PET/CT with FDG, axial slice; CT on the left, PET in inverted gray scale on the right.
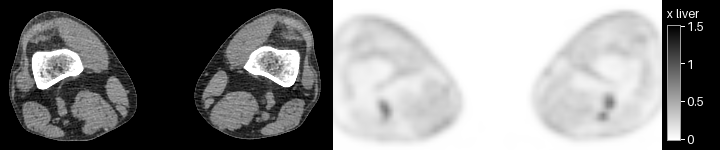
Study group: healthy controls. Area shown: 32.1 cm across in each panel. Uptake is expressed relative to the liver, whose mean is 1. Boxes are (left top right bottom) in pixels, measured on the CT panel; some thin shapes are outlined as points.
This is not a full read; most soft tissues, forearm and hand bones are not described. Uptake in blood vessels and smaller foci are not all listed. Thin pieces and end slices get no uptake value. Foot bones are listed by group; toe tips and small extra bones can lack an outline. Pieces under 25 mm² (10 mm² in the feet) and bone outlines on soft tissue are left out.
Level of the knees.
The left femur is at (244 46 299 86), mean uptake 0.1 times the liver's. The right femur is at (32 49 83 89), mean uptake 0.2 times the liver's.